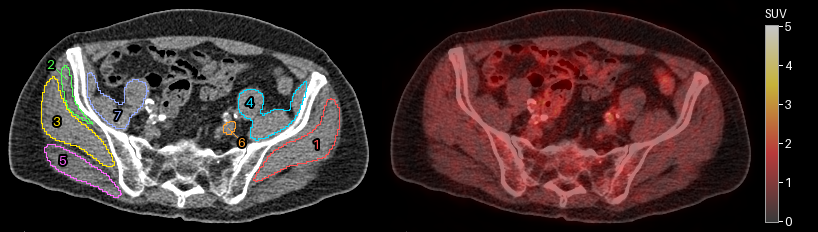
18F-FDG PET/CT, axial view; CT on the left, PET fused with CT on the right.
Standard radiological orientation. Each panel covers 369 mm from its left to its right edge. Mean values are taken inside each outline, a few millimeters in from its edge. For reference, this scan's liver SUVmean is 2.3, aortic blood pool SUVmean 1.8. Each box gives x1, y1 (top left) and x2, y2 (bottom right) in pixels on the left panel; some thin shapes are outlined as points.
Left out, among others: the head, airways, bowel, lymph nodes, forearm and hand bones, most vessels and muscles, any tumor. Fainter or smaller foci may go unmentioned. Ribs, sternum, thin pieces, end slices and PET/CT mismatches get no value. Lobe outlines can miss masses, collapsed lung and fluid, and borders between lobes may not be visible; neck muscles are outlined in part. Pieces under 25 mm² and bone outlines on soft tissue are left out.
Pelvic level.
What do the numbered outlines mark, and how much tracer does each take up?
1: left gluteus medius, mean SUV 0.8
2: right gluteus minimus, mean SUV 1.1
3: right gluteus medius, mean SUV 0.9
4: left iliopsoas muscle, mean SUV 0.9
5: right gluteus maximus, mean SUV 0.7
6: left iliac vein
7: right iliopsoas muscle, mean SUV 0.9
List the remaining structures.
Left iliac artery: x1=233 y1=109 x2=240 y2=117
Right iliac artery: x1=146 y1=98 x2=154 y2=111
Right iliac vein: x1=150 y1=104 x2=155 y2=111
Left paraspinal muscles: x1=190 y1=196 x2=212 y2=206
Right paraspinal muscles: x1=147 y1=187 x2=175 y2=205; mean SUV 0.8
Left gluteus maximus: x1=249 y1=170 x2=314 y2=203; mean SUV 0.7
Left gluteus minimus: outline 321,93 323,93 323,104 314,128 294,140 289,140 306,126 312,114 313,105
Left iliac bone: outline 313,72 325,76 325,83 312,99 308,120 302,129 276,141 266,150 249,179 245,195 235,203 229,203 224,196 236,166 243,158 244,147 272,138 295,120; mean SUV 1.1
Right iliac bone: outline 73,47 80,49 86,97 92,109 113,129 131,138 129,145 137,158 142,179 138,182 142,191 137,195 122,188 118,164 106,133 76,103 75,76 67,58 67,50; mean SUV 1.2
Sacrum: x1=130 y1=138 x2=243 y2=206; mean SUV 1.1